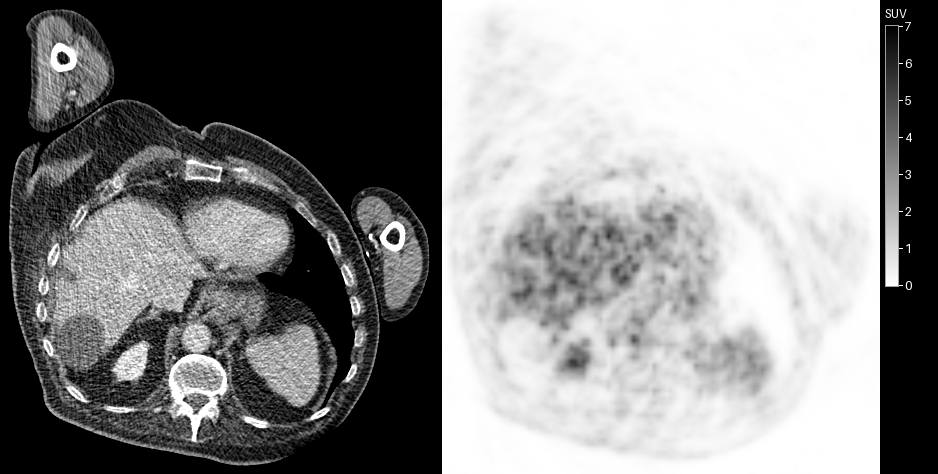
FDG PET/CT, axial slice; left: CT; right: PET, darker meaning more uptake.
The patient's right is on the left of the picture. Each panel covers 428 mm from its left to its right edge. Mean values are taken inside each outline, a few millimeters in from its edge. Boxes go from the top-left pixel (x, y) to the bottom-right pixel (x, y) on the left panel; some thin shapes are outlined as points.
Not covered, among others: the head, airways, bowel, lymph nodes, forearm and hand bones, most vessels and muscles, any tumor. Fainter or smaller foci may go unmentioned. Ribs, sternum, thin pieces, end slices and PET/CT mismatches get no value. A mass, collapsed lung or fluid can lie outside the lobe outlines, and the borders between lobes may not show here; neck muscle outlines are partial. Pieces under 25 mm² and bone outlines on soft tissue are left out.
Lower chest and upper abdomen.
The right adrenal gland is at (137, 308) to (160, 322). Right kidney (112, 342) to (148, 381): SUVmean about 3.7. The liver is at (53, 202) to (209, 347), SUVmean about 3.0. The left lower lobe is at outline (264, 274) (285, 276) (306, 288) (341, 296) (345, 294) (350, 303) (353, 331) (353, 344) (348, 354) (350, 367) (331, 392) (340, 368) (340, 357) (329, 329) (310, 302) (272, 287) (264, 279), SUVmean about 0.1. Left upper lobe (284, 209) to (345, 295): SUVmean about 0.1. Spleen (246, 325) to (320, 405): SUVmean about 2.0. Stomach (212, 288) to (265, 325): SUVmean about 2.3. The myocardium is at (227, 216) to (291, 268), SUVmean about 1.6. Left ventricle, (254, 225) to (283, 253), SUVmean about 1.2. The right ventricle is at (184, 199) to (268, 256), SUVmean about 2.5. Aorta, (181, 323) to (209, 352), SUVmean about 2.7. The inferior vena cava is at (152, 289) to (183, 312), SUVmean about 2.3. Left deep back muscles, (201, 417) to (256, 448), SUVmean about 0.5. The right deep back muscles are at (135, 416) to (188, 439), SUVmean about 0.6. The left humerus is at (380, 222) to (404, 251), SUVmean about 0.6. The right humerus is at (50, 43) to (76, 71), SUVmean about 0.3. Sternum: (189, 165) to (218, 178). Vertebrae (parts of two levels) (180, 354) to (223, 373) and outline (177, 362) (182, 362) (177, 366) (174, 379) (182, 379) (194, 388) (214, 393) (223, 385) (223, 374) (225, 376) (222, 395) (214, 394) (219, 409) (217, 418) (214, 421) (208, 415) (200, 417) (196, 441) (192, 441) (192, 420) (186, 413) (172, 416) (166, 410) (154, 412) (155, 408) (163, 409) (172, 404) (169, 380): SUVmean about 1.1. The right ribs are at (103, 180) to (121, 197) and (70, 206) to (86, 225) and (49, 243) to (59, 264) and (38, 277) to (48, 293) and (37, 303) to (45, 319) and (43, 339) to (51, 355) and (67, 386) to (85, 401) and (104, 406) to (131, 412). Left ribs at (295, 203) to (314, 224) and (327, 234) to (339, 253) and (341, 265) to (353, 284) and (351, 297) to (359, 313) and (355, 331) to (362, 345) and (346, 365) to (356, 381) and (311, 408) to (328, 418) and (244, 417) to (266, 427).
Increased uptake in or close to the right kidney lies at (128, 360) to (136, 366); peak SUV 5.4 in this picture.